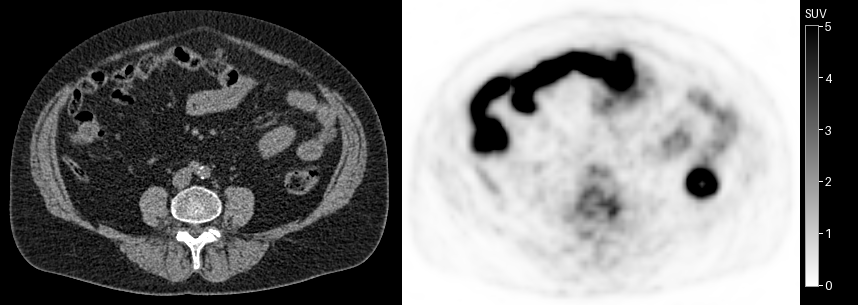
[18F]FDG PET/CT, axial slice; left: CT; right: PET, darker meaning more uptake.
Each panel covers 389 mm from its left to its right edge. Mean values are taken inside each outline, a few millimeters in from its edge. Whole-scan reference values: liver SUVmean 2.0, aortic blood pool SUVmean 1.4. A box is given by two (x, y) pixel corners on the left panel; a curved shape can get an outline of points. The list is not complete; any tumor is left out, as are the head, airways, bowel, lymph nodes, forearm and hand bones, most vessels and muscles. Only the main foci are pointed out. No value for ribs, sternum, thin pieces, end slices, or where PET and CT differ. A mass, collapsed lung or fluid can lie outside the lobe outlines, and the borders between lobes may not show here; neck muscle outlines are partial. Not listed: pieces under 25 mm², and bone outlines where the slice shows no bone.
The slice passes through the abdomen.
[{"structure": "left common iliac artery", "location": "(198, 166)-(210, 179)"}, {"structure": "right common iliac artery", "location": "(186, 161)-(199, 173)"}, {"structure": "inferior vena cava", "location": "(172, 171)-(190, 187)", "uptake": "SUVmean 1.6, below the liver"}, {"structure": "left deep back muscles", "location": "(203, 240)-(262, 279)", "uptake": "SUVmean 0.7"}, {"structure": "right deep back muscles", "location": "(128, 240)-(190, 277)", "uptake": "SUVmean 0.7"}, {"structure": "left psoas", "location": "(226, 188)-(253, 225)", "uptake": "SUVmean 0.9"}, {"structure": "right psoas", "location": "(141, 188)-(167, 225)", "uptake": "SUVmean 0.9"}, {"structure": "vertebrae (parts of two levels)", "location": "(171, 186)-(220, 222) and (211, 229)-(219, 236) and outline (178, 232) (185, 232) (192, 238) (208, 232) (216, 238) (200, 248) (197, 258) (199, 267) (194, 268) (191, 248) (177, 239)", "uptake": "SUVmean 2.8"}]
Further areas of uptake in the abdomen or pelvis: (68, 51)-(233, 152) and (284, 168)-(315, 197); highest among them: peak above SUV 5, the top of the scale.